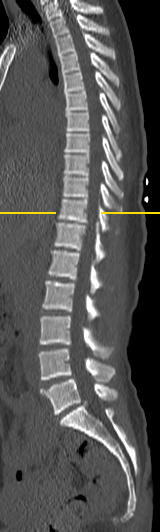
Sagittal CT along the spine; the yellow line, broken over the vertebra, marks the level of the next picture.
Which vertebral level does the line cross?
The line crosses the T11 vertebral body.
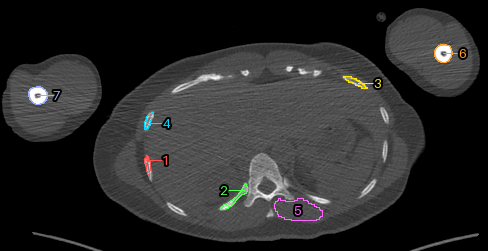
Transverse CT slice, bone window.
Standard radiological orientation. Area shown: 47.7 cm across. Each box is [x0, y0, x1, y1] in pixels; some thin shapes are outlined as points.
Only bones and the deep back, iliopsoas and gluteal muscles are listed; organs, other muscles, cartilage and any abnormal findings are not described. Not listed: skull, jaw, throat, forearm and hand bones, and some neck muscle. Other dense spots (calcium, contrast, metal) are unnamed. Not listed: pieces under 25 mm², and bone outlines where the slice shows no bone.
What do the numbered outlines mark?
1: right rib 9
2: right rib 11
3: left rib 7
4: right rib 8
5: left paraspinal muscles
6: left humerus
7: right humerus
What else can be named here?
Part of T10: [268, 210, 273, 216]
T11: [244, 153, 293, 206]
Left rib 8: [380, 107, 388, 122]
Left rib 9: [383, 141, 387, 162]
Left rib 10: [358, 180, 376, 197]
Left rib 11: [309, 195, 330, 203] and [284, 179, 290, 187]
Right rib 7: [172, 75, 205, 92]
Right rib 10: [166, 203, 185, 216]
Right paraspinal muscles: [215, 201, 265, 226]